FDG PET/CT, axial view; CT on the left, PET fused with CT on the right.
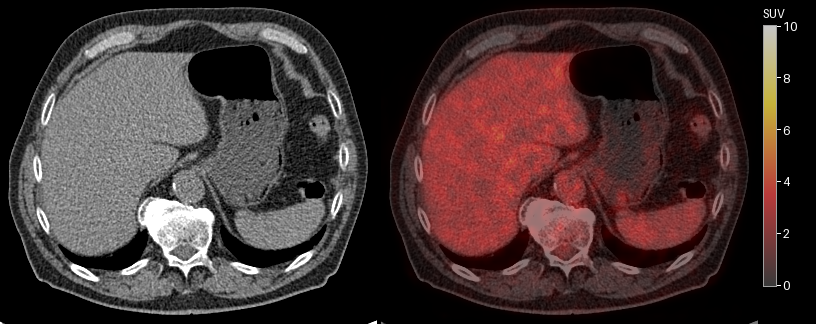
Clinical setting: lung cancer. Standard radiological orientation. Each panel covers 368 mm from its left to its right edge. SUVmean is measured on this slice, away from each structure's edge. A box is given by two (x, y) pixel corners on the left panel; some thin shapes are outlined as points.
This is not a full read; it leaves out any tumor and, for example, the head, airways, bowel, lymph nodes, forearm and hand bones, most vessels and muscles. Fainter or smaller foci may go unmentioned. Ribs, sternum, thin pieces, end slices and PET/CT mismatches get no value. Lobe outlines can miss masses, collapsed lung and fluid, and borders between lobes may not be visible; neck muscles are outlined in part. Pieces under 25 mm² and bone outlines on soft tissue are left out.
Lower chest and upper abdomen.
| Structure | Location | Uptake |
|---|---|---|
| liver | (41, 51)-(208, 255) | SUVmean about 2.8 |
| left lower lobe | outline (221, 228) (246, 247) (267, 253) (299, 247) (311, 241) (321, 230) (323, 232) (317, 243) (306, 251) (277, 263) (256, 266) (230, 251) (224, 243) | - |
| right lower lobe | outline (143, 231) (145, 244) (142, 252) (128, 266) (117, 269) (84, 266) (70, 260) (63, 251) (83, 259) (105, 259) (122, 252) | - |
| spleen | (235, 199)-(325, 249) | SUVmean about 2.4 |
| stomach | (184, 44)-(288, 204) | SUVmean about 0.5; within 1 cm of its outline or inside it: peak SUV 4.1 in this picture |
| aorta | (172, 170)-(203, 203) | SUVmean about 2.5 |
| inferior vena cava | (144, 161)-(160, 178) | - |
| left deep back muscles | (192, 265)-(259, 294) | SUVmean about 0.6 |
| right deep back muscles | (110, 270)-(180, 295) | SUVmean about 0.8 |
| vertebra | (153, 207)-(211, 277) | SUVmean about 1.7 |
| right ribs | (41, 93)-(54, 123) and (33, 156)-(40, 180) and (36, 207)-(48, 232) and (121, 260)-(146, 274) and (70, 264)-(97, 280) | - |
| left ribs | (327, 90)-(340, 115) and (340, 144)-(348, 166) and (332, 191)-(342, 215) and (286, 250)-(312, 271) and (233, 262)-(259, 272) | - |